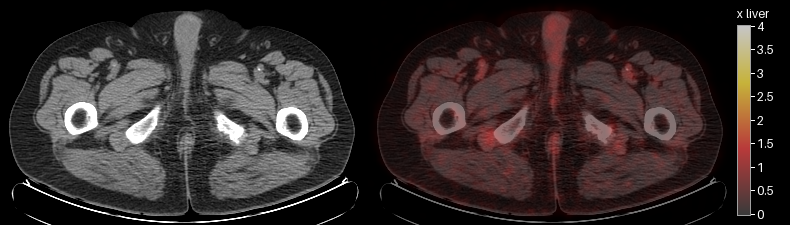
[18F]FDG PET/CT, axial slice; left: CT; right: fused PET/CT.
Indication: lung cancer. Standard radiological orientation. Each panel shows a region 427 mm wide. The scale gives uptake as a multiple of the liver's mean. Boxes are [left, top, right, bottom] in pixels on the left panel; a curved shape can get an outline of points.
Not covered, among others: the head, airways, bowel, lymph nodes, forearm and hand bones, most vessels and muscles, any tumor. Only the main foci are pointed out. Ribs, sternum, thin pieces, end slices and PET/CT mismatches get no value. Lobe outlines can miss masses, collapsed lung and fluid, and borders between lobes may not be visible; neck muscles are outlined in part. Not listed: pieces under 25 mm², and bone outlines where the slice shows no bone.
Pelvis.
| Structure | Location | Uptake |
|---|---|---|
| left gluteus maximus | [212, 152, 312, 197] | mean uptake 0.3 times the liver's |
| right gluteus maximus | [59, 149, 162, 196] | mean uptake 0.3 times the liver's |
| left inferior pubic (ischiopubic) ramus and ischium | [215, 113, 243, 143] | mean uptake 0.4 times the liver's |
| right ischium | [126, 108, 158, 143] | mean uptake 0.4 times the liver's |
| left femur | [276, 107, 307, 140] | mean uptake 0.2 times the liver's |
| right femur | [64, 102, 98, 134] | mean uptake 0.3 times the liver's |